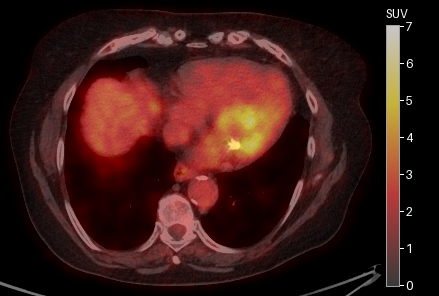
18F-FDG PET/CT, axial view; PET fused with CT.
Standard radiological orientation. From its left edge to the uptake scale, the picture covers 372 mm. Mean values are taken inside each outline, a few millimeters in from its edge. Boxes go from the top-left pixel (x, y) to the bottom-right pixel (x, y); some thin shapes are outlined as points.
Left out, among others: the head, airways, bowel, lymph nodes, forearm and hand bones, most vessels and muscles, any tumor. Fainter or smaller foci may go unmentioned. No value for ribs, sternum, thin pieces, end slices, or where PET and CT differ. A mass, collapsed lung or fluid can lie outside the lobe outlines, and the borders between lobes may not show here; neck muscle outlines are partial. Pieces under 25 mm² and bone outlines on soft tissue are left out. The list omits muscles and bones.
Lower chest and upper abdomen.
| Structure | Location | Uptake |
|---|---|---|
| liver | (83, 79) to (157, 153) | SUVmean about 2.9 |
| left lower lobe | (202, 121) to (308, 246) | SUVmean about 0.5, well below the liver |
| right lower lobe | (65, 93) to (174, 249) | SUVmean about 0.7, well below the liver |
| right middle lobe | outline (134, 57) (142, 60) (139, 66) (125, 70) (119, 76) (97, 76) (84, 92) (77, 92) (97, 62) | - |
| myocardium | outline (263, 67) (275, 68) (288, 79) (293, 108) (282, 133) (265, 153) (251, 161) (237, 161) (233, 154) (259, 143) (280, 115) (285, 101) (282, 82) (274, 75) (264, 75) (256, 80) (221, 118) (214, 131) (210, 114) (240, 81) | SUVmean about 2.5, similar to the liver |
| left atrium | (192, 136) to (229, 163) | - |
| right atrium | (164, 93) to (202, 136) | SUVmean about 2.3, below the liver |
| left ventricle | (215, 76) to (284, 153) | SUVmean about 3.7, above the liver |
| right ventricle | (179, 57) to (261, 115) | SUVmean about 2.1, below the liver |
| aorta | (188, 176) to (217, 206) | SUVmean about 2.4, below the liver |
| inferior vena cava | (163, 125) to (187, 144) | - |